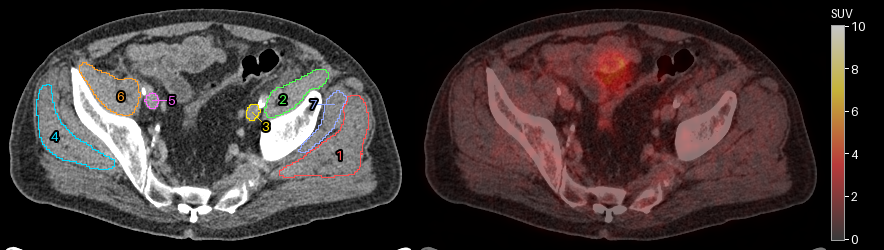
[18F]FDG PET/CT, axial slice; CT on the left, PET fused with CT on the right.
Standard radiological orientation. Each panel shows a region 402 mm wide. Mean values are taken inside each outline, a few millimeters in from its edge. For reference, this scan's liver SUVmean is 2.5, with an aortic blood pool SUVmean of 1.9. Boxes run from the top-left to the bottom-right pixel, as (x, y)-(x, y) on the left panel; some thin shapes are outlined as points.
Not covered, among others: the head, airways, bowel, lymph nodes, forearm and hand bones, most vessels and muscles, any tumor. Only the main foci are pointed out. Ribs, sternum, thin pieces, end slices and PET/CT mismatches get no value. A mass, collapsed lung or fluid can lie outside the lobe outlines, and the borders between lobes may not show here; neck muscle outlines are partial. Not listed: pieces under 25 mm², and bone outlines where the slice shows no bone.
The slice passes through the pelvis.
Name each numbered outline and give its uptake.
1: left gluteus medius, SUVmean about 1.0
2: left iliopsoas, SUVmean about 1.1
3: left iliac vein
4: right gluteus medius, SUVmean about 0.9
5: right iliac vein
6: right iliopsoas, SUVmean about 1.1
7: left gluteus minimus, SUVmean about 0.9
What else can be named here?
Left iliac artery: (258, 93)-(268, 106)
Right iliac artery: (141, 84)-(152, 94)
Left gluteus maximus: (238, 173)-(371, 221); SUVmean about 0.7
Right gluteus maximus: outline (44, 156) (131, 189) (145, 202) (145, 214) (132, 214) (97, 198) (58, 188) (44, 171); SUVmean about 0.6
Right gluteus minimus: outline (59, 72) (68, 76) (72, 108) (100, 139) (100, 148) (76, 134) (62, 120) (55, 97) (55, 78); SUVmean about 1.0
Left ilium: (261, 90)-(320, 160); SUVmean about 1.3
Right ilium: outline (72, 69) (77, 70) (99, 105) (116, 115) (132, 119) (137, 125) (145, 149) (143, 186) (135, 186) (106, 142) (79, 117) (73, 97); SUVmean about 1.5
Sacrum: outline (149, 169) (156, 181) (172, 190) (179, 187) (208, 190) (206, 205) (211, 209) (205, 214) (196, 212) (197, 218) (192, 221) (191, 212) (179, 211) (181, 195) (175, 191) (168, 193) (169, 205) (156, 206) (144, 194) and (213, 187)-(246, 212); SUVmean about 1.2
There is also increased uptake at (187, 57)-(210, 83) and (185, 66)-(192, 74) (brightest of these: peak SUV 5.0 in this picture).